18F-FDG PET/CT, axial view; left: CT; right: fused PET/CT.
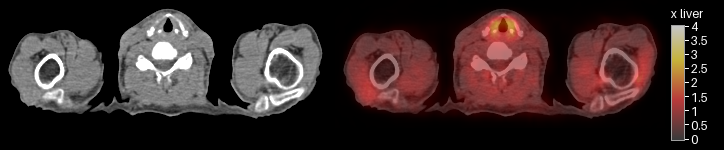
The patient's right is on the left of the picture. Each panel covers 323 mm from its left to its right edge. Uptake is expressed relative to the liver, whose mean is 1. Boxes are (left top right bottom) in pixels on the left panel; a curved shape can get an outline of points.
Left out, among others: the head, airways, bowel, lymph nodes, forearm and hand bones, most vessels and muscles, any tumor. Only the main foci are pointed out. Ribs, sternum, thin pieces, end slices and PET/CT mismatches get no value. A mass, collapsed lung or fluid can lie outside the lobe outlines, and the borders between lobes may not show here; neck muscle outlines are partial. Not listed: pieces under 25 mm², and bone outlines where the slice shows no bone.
The slice passes through the middle of the neck.
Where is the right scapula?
At (44 92 61 102).
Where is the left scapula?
At (269 88 303 103).
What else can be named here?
Right humerus: (34 53 63 89); mean uptake 0.4 times the liver's
Cervical vertebrae (parts of two levels): (153 43 173 57) and (163 54 190 74) and (136 55 152 67) and (137 65 152 68) and (156 72 161 80)
Left clavicle: (256 97 268 108)
Left humerus: (265 47 302 91); mean uptake 0.5 times the liver's
There is a focus of increased uptake in the middle of the neck, near the midline, next to the spine (peak uptake 2.4 times the liver's mean), at (153 17 182 41). A focus of increased uptake lies in the left arm or shoulder, at (301 62 309 84); peak uptake 1.6 times the liver's mean. There is a focus of increased uptake in the right arm or shoulder (peak uptake 1.5 times the liver's mean), at (29 82 37 97).